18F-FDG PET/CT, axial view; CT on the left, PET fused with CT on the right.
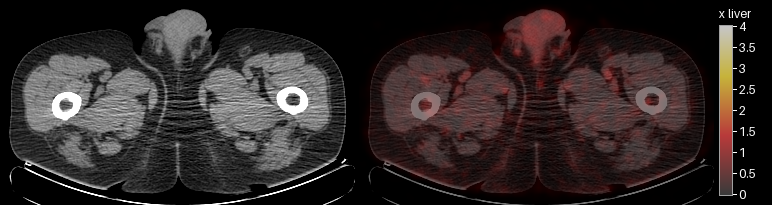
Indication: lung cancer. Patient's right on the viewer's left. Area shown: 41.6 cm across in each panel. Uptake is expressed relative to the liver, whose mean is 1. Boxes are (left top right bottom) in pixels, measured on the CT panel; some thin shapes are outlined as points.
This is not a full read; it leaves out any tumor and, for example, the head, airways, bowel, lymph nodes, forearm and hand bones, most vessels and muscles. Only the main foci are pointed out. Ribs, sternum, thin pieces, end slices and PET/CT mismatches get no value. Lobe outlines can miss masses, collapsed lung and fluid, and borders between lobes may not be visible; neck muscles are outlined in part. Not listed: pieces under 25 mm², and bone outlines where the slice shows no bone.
Level of the upper thighs, below the pelvic bones.
Anatomy and uptake:
- Left gluteus maximus: (260 129 295 168); about 0.2 x liver
- Right gluteus maximus: (60 137 86 162); about 0.3 x liver
- Left femur: (277 86 307 114); about 0.3 x liver
- Right femur: (52 91 81 119); about 0.4 x liver